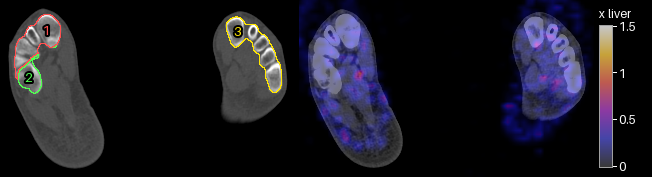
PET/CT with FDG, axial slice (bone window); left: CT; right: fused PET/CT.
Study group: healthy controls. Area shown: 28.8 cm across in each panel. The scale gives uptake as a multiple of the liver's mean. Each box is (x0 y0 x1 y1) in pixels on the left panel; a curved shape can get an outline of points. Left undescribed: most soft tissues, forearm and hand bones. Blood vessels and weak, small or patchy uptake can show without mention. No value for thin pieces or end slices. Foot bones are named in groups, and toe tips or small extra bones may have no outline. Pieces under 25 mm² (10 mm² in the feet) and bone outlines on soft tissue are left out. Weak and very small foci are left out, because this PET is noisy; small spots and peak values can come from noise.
The slice passes through the ankles or feet.
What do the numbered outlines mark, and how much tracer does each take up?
1: right metatarsal bones, mean uptake 0.2 times the liver's
2: right tarsal bones, mean uptake 0.1 times the liver's
3: left metatarsal bones, mean uptake 0.2 times the liver's